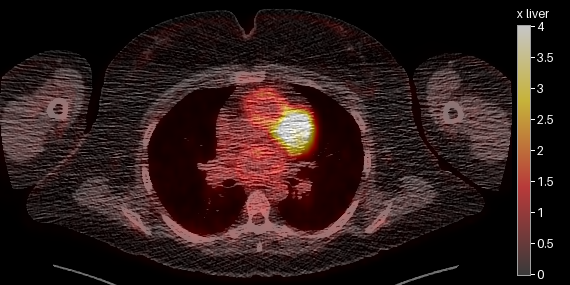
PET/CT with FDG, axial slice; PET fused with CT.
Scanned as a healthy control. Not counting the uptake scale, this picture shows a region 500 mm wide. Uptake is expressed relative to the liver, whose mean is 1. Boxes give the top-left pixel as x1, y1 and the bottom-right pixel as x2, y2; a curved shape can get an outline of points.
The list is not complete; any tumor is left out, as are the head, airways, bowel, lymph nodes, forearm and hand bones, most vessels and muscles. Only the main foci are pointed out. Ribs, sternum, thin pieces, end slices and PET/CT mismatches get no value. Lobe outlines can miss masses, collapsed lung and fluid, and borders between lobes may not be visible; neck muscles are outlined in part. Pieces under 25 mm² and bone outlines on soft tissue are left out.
The slice passes through the chest.
Anatomy and uptake:
- Left lower lobe: x1=279 y1=176 x2=360 y2=229; mean uptake 0.4 times the liver's
- Right lower lobe: x1=159 y1=186 x2=244 y2=234; mean uptake 0.4 times the liver's
- Left upper lobe: x1=290 y1=86 x2=363 y2=180; mean uptake 0.4 times the liver's
- Right upper lobe: x1=149 y1=87 x2=232 y2=195; mean uptake 0.2 times the liver's
- Myocardium: x1=271 y1=107 x2=314 y2=147; above 4 times the liver's mean, the top of the scale
- Left atrium: x1=238 y1=147 x2=280 y2=176; mean uptake 1.2 times the liver's
- Right atrium: x1=214 y1=111 x2=230 y2=141; mean uptake 0.8 times the liver's
- Right ventricle: x1=241 y1=90 x2=290 y2=123; mean uptake 1.3 times the liver's
- Aorta: x1=266 y1=180 x2=288 y2=200; mean uptake 0.9 times the liver's
- Pulmonary artery: x1=209 y1=168 x2=228 y2=183
- Left deep back muscles: x1=263 y1=233 x2=293 y2=247; mean uptake 0.4 times the liver's
- Right deep back muscles: x1=226 y1=233 x2=256 y2=249; mean uptake 0.3 times the liver's
- Left humerus: x1=442 y1=101 x2=463 y2=123; mean uptake 0.3 times the liver's
- Right humerus: x1=46 y1=98 x2=68 y2=119; mean uptake 0.3 times the liver's
- Left scapula: x1=366 y1=205 x2=390 y2=232
- Right scapula: x1=123 y1=208 x2=150 y2=233
- Sternum: x1=235 y1=71 x2=265 y2=83
- Vertebra: outline 255,191 263,194 270,209 267,217 255,212 250,223 259,227 268,221 282,227 283,235 270,229 262,233 243,230 232,237 232,230 248,223 246,204; mean uptake 0.9 times the liver's
- Right ribs: x1=143 y1=122 x2=156 y2=144 and x1=143 y1=168 x2=150 y2=190 and outline 163,214 178,227 194,234 197,238 206,239 235,228 230,235 211,241 188,241 164,221
- Left ribs: x1=352 y1=111 x2=364 y2=127 and x1=365 y1=151 x2=370 y2=170 and outline 354,201 357,201 356,207 339,229 325,237 315,235 325,233 348,210 and x1=282 y1=225 x2=309 y2=237